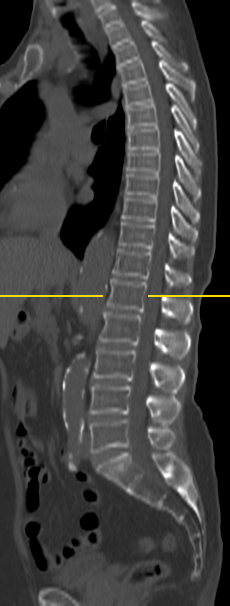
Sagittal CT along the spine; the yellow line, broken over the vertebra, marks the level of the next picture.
The slice is at L1.
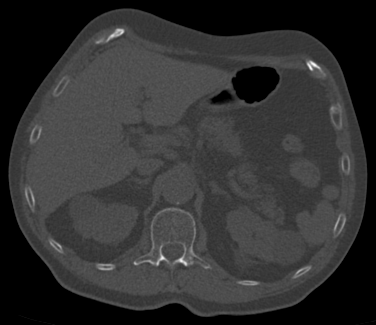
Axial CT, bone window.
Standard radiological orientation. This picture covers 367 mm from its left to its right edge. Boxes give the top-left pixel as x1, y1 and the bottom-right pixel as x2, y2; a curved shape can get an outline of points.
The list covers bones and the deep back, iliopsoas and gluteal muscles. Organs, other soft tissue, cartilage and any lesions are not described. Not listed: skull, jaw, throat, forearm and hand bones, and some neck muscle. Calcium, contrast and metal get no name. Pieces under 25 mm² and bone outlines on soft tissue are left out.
Structures:
- L1 vertebra: x1=133 y1=207 x2=208 y2=268
- Left 8th rib: x1=330 y1=104 x2=340 y2=128
- Left 9th rib: x1=341 y1=153 x2=349 y2=172
- Left 10th rib: x1=333 y1=213 x2=345 y2=235
- Left 11th rib: x1=293 y1=266 x2=311 y2=277
- Left 12th rib: x1=240 y1=281 x2=260 y2=285
- Right 8th rib: x1=53 y1=76 x2=69 y2=95
- Right 9th rib: x1=30 y1=124 x2=42 y2=143
- Right 10th rib: x1=26 y1=185 x2=34 y2=209
- Right 11th rib: x1=49 y1=238 x2=62 y2=252
- Right 12th rib: x1=96 y1=264 x2=114 y2=269
- Left deep back muscles: x1=178 y1=267 x2=249 y2=300
- Right deep back muscles: x1=89 y1=267 x2=166 y2=292
- Right psoas: x1=141 y1=236 x2=146 y2=246